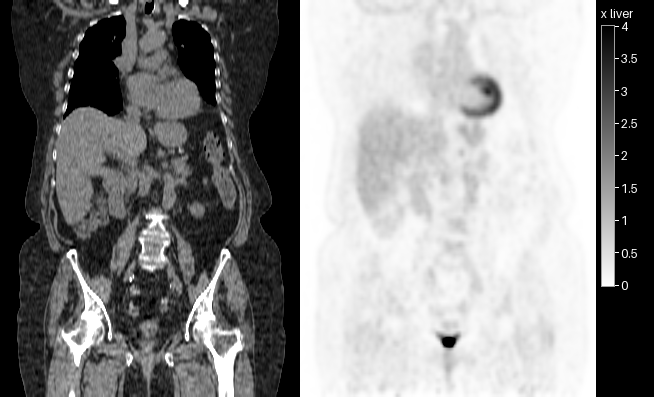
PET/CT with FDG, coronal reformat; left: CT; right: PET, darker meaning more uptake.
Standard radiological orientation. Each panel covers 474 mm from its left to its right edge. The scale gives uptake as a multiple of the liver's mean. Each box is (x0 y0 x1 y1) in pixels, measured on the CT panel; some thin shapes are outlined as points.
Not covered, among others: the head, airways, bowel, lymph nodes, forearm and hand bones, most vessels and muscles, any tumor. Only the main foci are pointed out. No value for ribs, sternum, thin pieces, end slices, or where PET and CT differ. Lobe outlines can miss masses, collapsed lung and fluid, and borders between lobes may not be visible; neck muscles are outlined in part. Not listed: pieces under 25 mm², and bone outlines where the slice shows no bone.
The plane lies in the middle of the trunk.
Structures:
- Gallbladder: (98 169 102 174)
- Left kidney: (189 203 205 218)
- Liver: (56 106 146 224); mean uptake on this slice 1.0 times the whole liver's mean
- Right lower lobe: (63 84 121 118); mean uptake 0.4 times the liver's
- Right middle lobe: (72 56 121 102); mean uptake 0.3 times the liver's
- Left upper lobe: (172 19 215 105); mean uptake 0.3 times the liver's
- Right upper lobe: (79 16 125 62); mean uptake 0.3 times the liver's
- Pancreas: (173 159 192 177) and (126 166 137 190); mean uptake 0.7 times the liver's
- Stomach: (155 122 186 146); mean uptake 0.9 times the liver's
- Left thyroid lobe: (155 3 159 12)
- Right thyroid lobe: (140 0 144 5)
- Myocardium: outline 172,78 187,78 197,88 200,97 198,112 189,115 188,118 175,118 174,121 173,118 159,118 158,115 155,115 156,109 157,113 176,116 177,113 187,113 188,109 193,105 193,94 187,84 167,83; peak uptake 3.1 times the liver's mean
- Left atrium: (128 75 162 108); mean uptake 0.8 times the liver's
- Right atrium: (129 103 137 112)
- Left ventricle: (156 84 193 115); mean uptake 1.3 times the liver's
- Aorta: (140 31 165 52) and (163 172 175 208); mean uptake 0.8 times the liver's
- Left iliac vein: (166 263 181 293)
- Right iliac vein: (123 259 135 280)
- Inferior vena cava: (138 159 149 193) and (125 109 141 133)
- Portal and splenic vein: outline 107,147 118,147 125,156 129,156 129,158 132,159 132,162 135,163 135,165 128,165 127,162 123,162 123,159 120,158 119,155 113,155 112,152 107,152
- Pulmonary artery: (138 50 165 68); mean uptake 0.8 times the liver's
- Left gluteus medius: (223 259 246 321); mean uptake 0.3 times the liver's
- Right gluteus medius: (48 263 70 333); mean uptake 0.4 times the liver's
- Left gluteus minimus: (212 288 227 327); mean uptake 0.2 times the liver's
- Right gluteus minimus: (64 281 84 327); mean uptake 0.4 times the liver's
- Left iliopsoas: (177 238 212 299); mean uptake 0.3 times the liver's
- Right iliopsoas: outline 133,219 137,219 134,246 127,256 123,268 113,278 107,299 102,302 94,291 90,290 85,278 91,278 94,281 95,278 110,277 116,244 127,225; mean uptake 0.3 times the liver's
- Left ilium and acetabulum: outline 221,250 228,250 230,255 218,275 212,291 211,312 214,316 214,321 201,321 195,327 190,327 188,340 185,340 185,328 190,313 198,297 207,290 210,281 215,277 221,258; mean uptake 0.4 times the liver's
- Left inferior pubic (ischiopubic) ramus: (164 353 173 365)
- Right ilium and acetabulum: outline 69,250 75,250 76,262 85,283 88,284 91,291 94,291 104,306 110,322 110,340 108,340 108,331 105,327 101,327 96,321 85,321 84,318 81,318 85,308 84,291 67,258; mean uptake 0.5 times the liver's
- Right inferior pubic (ischiopubic) ramus: (125 353 132 365)
- Sacrum: (144 266 155 268)
- Left clavicle: (180 0 187 5)
- Right clavicle: (110 0 116 2)
- Left femur: (193 319 242 396); mean uptake 0.4 times the liver's
- Right femur: (61 319 103 365) and (70 384 74 396); mean uptake 0.4 times the liver's
- Vertebrae (parts of two levels): (143 216 168 237) and (138 238 168 255); mean uptake 0.7 times the liver's
- Right ribs: (109 9 119 18) and (90 19 96 24) and (78 34 83 40) and (73 50 77 58) and (68 69 72 77) and (64 84 69 93) and (62 103 66 112) and (56 125 59 133) and (53 150 55 158)
- Left ribs: (179 16 187 21) and (202 25 206 30) and (211 38 216 46) and (214 53 218 62) and (215 66 219 74) and (216 78 220 87) and (216 91 220 102) and (222 113 225 124) and (229 141 231 149)
There is also increased uptake at (139 334 157 346) (peak above 4 times the liver's mean, the top of the scale).